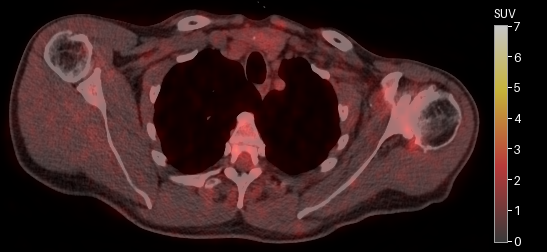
18F-FDG PET/CT, transverse slice; PET fused with CT.
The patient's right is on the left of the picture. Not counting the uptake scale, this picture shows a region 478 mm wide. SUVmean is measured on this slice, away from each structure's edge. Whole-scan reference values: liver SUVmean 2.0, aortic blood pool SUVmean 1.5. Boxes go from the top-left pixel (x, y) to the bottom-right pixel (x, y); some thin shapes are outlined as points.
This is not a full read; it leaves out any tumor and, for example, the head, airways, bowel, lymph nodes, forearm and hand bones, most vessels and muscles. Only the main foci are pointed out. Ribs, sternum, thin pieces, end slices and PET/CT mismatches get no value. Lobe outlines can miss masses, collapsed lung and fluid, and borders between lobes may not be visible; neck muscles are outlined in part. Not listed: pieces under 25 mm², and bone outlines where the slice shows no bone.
Thoracic level.
On this slice:
- Upper lobe of the left lung: (256, 58) to (338, 173); mean SUV 0.4, well below the liver
- Upper lobe of the right lung: (154, 51) to (260, 171); mean SUV 0.4, well below the liver
- Left lobe of the thyroid: (261, 31) to (284, 59); mean SUV 1.6, below the liver
- Right lobe of the thyroid: (243, 31) to (260, 48)
- Left paraspinal muscles: (247, 177) to (280, 205); mean SUV 1.1
- Right paraspinal muscles: (205, 180) to (236, 208); mean SUV 0.9
- Left clavicle: (322, 30) to (351, 51); mean SUV 0.6
- Right clavicle: (177, 16) to (211, 30); mean SUV 0.7
- Left humerus: (407, 87) to (461, 151); mean SUV 0.6
- Right humerus: (44, 30) to (92, 82); mean SUV 0.5
- Left scapula: outline (392, 72) (401, 73) (398, 91) (413, 96) (406, 114) (413, 137) (394, 134) (386, 138) (347, 186) (319, 208) (299, 217) (303, 209) (327, 199) (376, 148) (390, 118) (382, 82); mean SUV 1.3
- Right scapula: outline (94, 68) (100, 71) (112, 143) (131, 182) (147, 195) (149, 207) (128, 181) (112, 151) (101, 113) (77, 88); mean SUV 1.2
- Vertebrae (parts of three levels): (230, 115) to (260, 144) and (231, 146) to (258, 164) and outline (227, 168) (232, 168) (237, 175) (249, 174) (254, 168) (261, 169) (244, 189) (241, 207) (237, 207) (239, 188) (237, 183) (225, 174) and (205, 178) to (220, 187); mean SUV 2.1
- Right ribs: (177, 51) to (196, 62) and (150, 86) to (159, 102) and (148, 123) to (155, 139) and (224, 143) to (230, 154) and (153, 151) to (166, 165) and (173, 171) to (217, 185)
- Left ribs: (311, 65) to (329, 79) and (338, 105) to (346, 119) and (338, 135) to (347, 148) and (259, 143) to (264, 155) and (321, 158) to (335, 171)